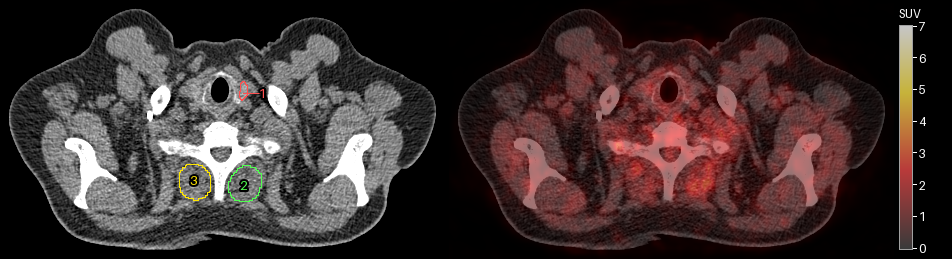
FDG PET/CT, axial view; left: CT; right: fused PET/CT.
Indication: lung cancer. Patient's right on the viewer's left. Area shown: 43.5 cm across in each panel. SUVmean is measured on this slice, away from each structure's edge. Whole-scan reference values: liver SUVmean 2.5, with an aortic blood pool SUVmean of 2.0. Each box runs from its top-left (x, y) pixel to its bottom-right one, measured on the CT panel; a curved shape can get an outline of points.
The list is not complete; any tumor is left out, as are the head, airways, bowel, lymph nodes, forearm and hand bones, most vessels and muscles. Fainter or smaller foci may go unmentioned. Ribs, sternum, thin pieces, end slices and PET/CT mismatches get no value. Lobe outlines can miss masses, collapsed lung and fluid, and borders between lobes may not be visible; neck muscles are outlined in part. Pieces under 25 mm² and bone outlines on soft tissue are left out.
The slice passes through the thoracic inlet.
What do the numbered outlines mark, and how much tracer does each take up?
1: left thyroid lobe
2: left deep back muscles, SUVmean 2.0
3: right deep back muscles, SUVmean 1.5
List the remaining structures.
Right thyroid lobe: (195, 86) to (201, 99)
Left clavicle: (268, 85) to (287, 116); SUVmean 1.1
Right clavicle: (150, 85) to (170, 116); SUVmean 1.1
Left scapula: (326, 134) to (372, 205); SUVmean 1.3
Right scapula: outline (70, 138) (85, 140) (100, 165) (114, 178) (98, 177) (89, 184) (85, 192) (85, 208) (75, 203) (81, 184) (80, 159) (65, 146); SUVmean 1.1
Vertebrae (parts of two levels): (203, 122) to (238, 144) and outline (205, 139) (218, 144) (210, 146) (209, 152) (220, 164) (233, 152) (230, 144) (223, 144) (233, 139) (240, 147) (256, 145) (262, 151) (261, 155) (242, 158) (227, 173) (222, 184) (222, 200) (214, 200) (216, 178) (213, 170) (201, 158) (179, 155) (183, 144) (202, 145); SUVmean 1.4
Right rib: (158, 140) to (187, 154)
Left rib: (249, 138) to (279, 152)